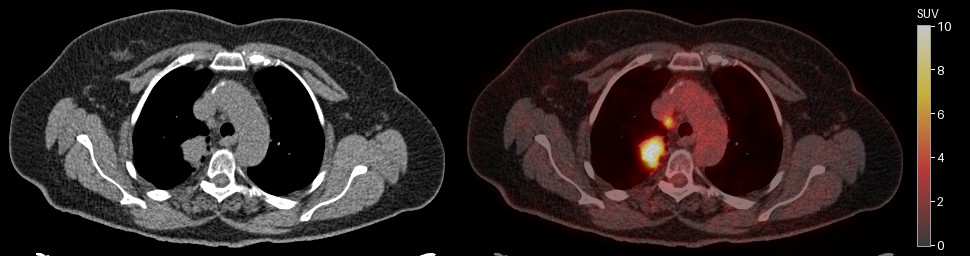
FDG PET/CT, transverse slice; left: CT; right: fused PET/CT.
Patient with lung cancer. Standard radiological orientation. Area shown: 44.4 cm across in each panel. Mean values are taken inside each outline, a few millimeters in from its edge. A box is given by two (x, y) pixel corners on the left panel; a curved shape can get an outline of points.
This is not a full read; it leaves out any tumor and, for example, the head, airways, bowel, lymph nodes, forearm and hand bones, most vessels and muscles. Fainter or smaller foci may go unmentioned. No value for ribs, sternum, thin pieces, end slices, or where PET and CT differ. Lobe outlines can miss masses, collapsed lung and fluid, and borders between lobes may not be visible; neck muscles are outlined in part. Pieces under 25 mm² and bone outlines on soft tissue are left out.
Chest.
| Structure | Location | Uptake |
|---|---|---|
| left upper lobe | (248, 68)-(324, 195) | SUVmean 0.6 |
| right upper lobe | (134, 68)-(210, 189) | SUVmean 0.7 |
| aorta | (215, 82)-(268, 166) | SUVmean 2.2 |
| left deep back muscles | (224, 196)-(257, 216) | SUVmean 0.8 |
| right deep back muscles | (180, 194)-(214, 215) | SUVmean 1.1 |
| left scapula | outline (358, 165) (364, 166) (366, 170) (352, 178) (340, 197) (318, 206) (308, 219) (302, 220) (300, 218) (316, 205) (339, 195) (345, 188) (353, 169) | - |
| right scapula | outline (80, 135) (85, 135) (89, 139) (94, 159) (100, 170) (128, 194) (145, 201) (144, 207) (138, 203) (121, 202) (123, 197) (121, 190) (101, 175) (90, 151) (79, 141) | - |
| sternum | (211, 53)-(245, 70) | - |
| vertebra | (203, 150)-(251, 199) | SUVmean 1.5 |
| right ribs | outline (180, 57) (183, 57) (182, 64) (164, 73) (154, 83) (140, 108) (136, 121) (132, 124) (132, 114) (152, 80) and (127, 162)-(136, 178) and (147, 190)-(170, 199) | - |
| left ribs | (275, 60)-(324, 124) and (309, 173)-(324, 192) and outline (252, 185) (271, 196) (290, 200) (294, 204) (290, 207) (275, 206) (255, 195) (251, 189) | - |
Focal uptake in the chest, right of the midline, next to the right upper lobe, at (181, 136)-(206, 169): peak above SUV 10, the top of the scale. There is a focus of increased uptake in the chest, near the midline, next to the right upper lobe (peak SUV 7.4 in this picture), at (204, 115)-(215, 127).